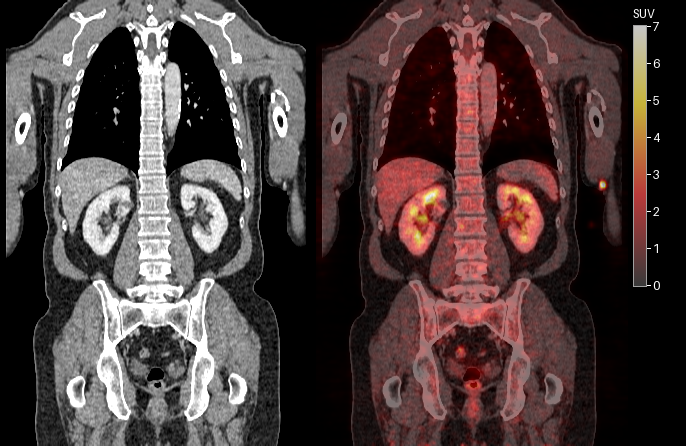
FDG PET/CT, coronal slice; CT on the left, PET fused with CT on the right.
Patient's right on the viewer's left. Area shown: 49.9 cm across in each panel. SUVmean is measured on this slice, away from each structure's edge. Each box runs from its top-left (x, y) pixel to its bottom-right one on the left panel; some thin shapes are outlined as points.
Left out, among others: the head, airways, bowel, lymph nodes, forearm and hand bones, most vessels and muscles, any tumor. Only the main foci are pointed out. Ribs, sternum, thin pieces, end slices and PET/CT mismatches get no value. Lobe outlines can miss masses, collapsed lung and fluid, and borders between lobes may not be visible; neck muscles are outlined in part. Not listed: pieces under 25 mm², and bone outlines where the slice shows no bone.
The plane lies in the back part of the trunk.
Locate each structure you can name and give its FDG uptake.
Right adrenal at (127, 174) to (129, 177). Left kidney, (181, 184) to (227, 252), mean SUV 2.9. Right kidney, (82, 186) to (132, 254), mean SUV 3.0. Liver, (61, 157) to (126, 233), mean SUV 1.9. Lower lobe of the left lung, (167, 49) to (240, 173), mean SUV 0.5. Lower lobe of the right lung, (62, 64) to (139, 171), mean SUV 0.5. Middle lobe of the right lung at (77, 94) to (87, 102). The upper lobe of the left lung is at (169, 22) to (218, 80), mean SUV 0.5. The upper lobe of the right lung is at (80, 28) to (135, 95), mean SUV 0.7. The spleen is at (180, 159) to (241, 200), mean SUV 1.2. Aorta (164, 64) to (180, 136): mean SUV 1.4. The left paraspinal muscles are at (154, 0) to (171, 21), mean SUV 0.6. The right paraspinal muscles are at (129, 0) to (147, 23), mean SUV 0.7. The left gluteus maximus is at (246, 341) to (257, 378) and (228, 420) to (241, 445), mean SUV 0.6. The right gluteus maximus is at (56, 349) to (64, 379) and (75, 427) to (79, 441). Left gluteus medius, (207, 287) to (250, 372), mean SUV 0.6. The right gluteus medius is at (58, 285) to (99, 376), mean SUV 0.6. Left gluteus minimus at (214, 354) to (220, 359). Left psoas muscle, (169, 214) to (192, 280), mean SUV 0.8. The right psoas muscle is at (115, 214) to (137, 284), mean SUV 1.1. Left pelvic bone, (185, 277) to (213, 419), mean SUV 1.1. Right iliac bone, acetabulum and ischium (93, 279) to (129, 419): mean SUV 1.1. Sacrum (118, 300) to (189, 336): mean SUV 1.6. Left femur, (229, 373) to (246, 404), mean SUV 0.4. Right femur (66, 377) to (84, 408): mean SUV 0.3. Left humerus (273, 105) to (286, 138): mean SUV 0.3. Right humerus, (15, 112) to (29, 143), mean SUV 0.4. Left scapula, outline (196, 13) (212, 21) (220, 21) (225, 13) (233, 13) (232, 20) (227, 21) (223, 29) (231, 43) (232, 50) (240, 54) (240, 63) (232, 63) (229, 41) (225, 38) (218, 24) (203, 18) (196, 18), mean SUV 0.9. Right scapula, outline (103, 9) (104, 14) (101, 18) (93, 18) (84, 24) (73, 41) (70, 65) (65, 65) (63, 63) (63, 54) (67, 54) (71, 50) (74, 36) (80, 27) (79, 22) (71, 18) (71, 13) (80, 13) (83, 17) (92, 17) (93, 15) (98, 15), mean SUV 0.9. Vertebrae (parts of 17 levels), (147, 6) to (152, 12) and (146, 15) to (156, 25) and (133, 21) to (168, 36) and (157, 36) to (160, 48) and (141, 37) to (146, 48) and (141, 56) to (161, 70) and (141, 71) to (160, 87) and (141, 88) to (161, 104) and (140, 105) to (161, 119) and (140, 122) to (162, 138) and (139, 139) to (162, 153) and (138, 157) to (164, 171) and (139, 176) to (166, 192) and (138, 195) to (168, 213) and (136, 212) to (170, 237) and (139, 240) to (170, 258) and (140, 262) to (170, 280) and (127, 285) to (182, 301), mean SUV 1.8. Right ribs: (127, 22) to (133, 31) and (134, 37) to (139, 46) and (87, 45) to (97, 57) and (137, 51) to (142, 61) and (138, 67) to (139, 72) and (77, 69) to (82, 80) and (72, 86) to (79, 96) and (68, 101) to (74, 111) and (66, 118) to (71, 128) and (63, 137) to (68, 145) and (57, 157) to (61, 170) and (55, 186) to (59, 196) and (62, 219) to (65, 228). Left ribs: (181, 15) to (193, 23) and (168, 22) to (172, 29) and (161, 37) to (167, 46) and (209, 45) to (215, 57) and (160, 52) to (164, 61) and (220, 69) to (225, 81) and (162, 69) to (163, 74) and (225, 86) to (231, 96) and (230, 103) to (235, 111) and (232, 120) to (238, 130) and (236, 137) to (241, 147) and (241, 159) to (245, 171) and (244, 187) to (248, 196) and (240, 217) to (243, 226).
Increased uptake in or close to the left kidney lies at (195, 187) to (201, 194), (204, 195) to (213, 201) and (206, 236) to (209, 241); highest among them: SUV up to 5.1 here. Increased uptake in or close to the right kidney lies at (94, 206) to (100, 215), (98, 230) to (105, 244) and (107, 189) to (121, 203); brightest of these: peak above the display maximum of SUV 7.
A focus of increased uptake lies at the level of the abdomen, 21 cm left of the midline, at (284, 182) to (288, 186); peak above the display maximum of SUV 7.